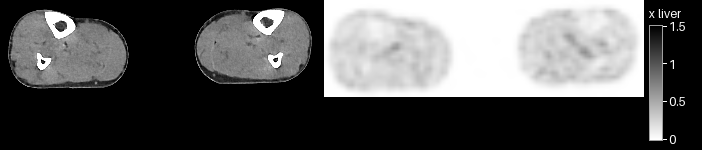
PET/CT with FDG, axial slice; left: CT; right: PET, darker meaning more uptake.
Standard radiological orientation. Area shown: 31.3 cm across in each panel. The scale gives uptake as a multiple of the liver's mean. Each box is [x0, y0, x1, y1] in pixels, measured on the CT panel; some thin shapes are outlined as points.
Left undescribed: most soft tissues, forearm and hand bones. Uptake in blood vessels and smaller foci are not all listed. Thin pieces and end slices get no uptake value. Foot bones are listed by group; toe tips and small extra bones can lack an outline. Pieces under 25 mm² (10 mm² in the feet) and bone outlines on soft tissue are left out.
The slice passes through the lower legs.
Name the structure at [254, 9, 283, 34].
Left tibia, mean uptake 0.1 times the liver's.
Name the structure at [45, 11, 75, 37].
Right tibia, mean uptake 0.2 times the liver's.
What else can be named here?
Right fibula: [37, 52, 50, 68]
Left fibula: [269, 52, 282, 67]